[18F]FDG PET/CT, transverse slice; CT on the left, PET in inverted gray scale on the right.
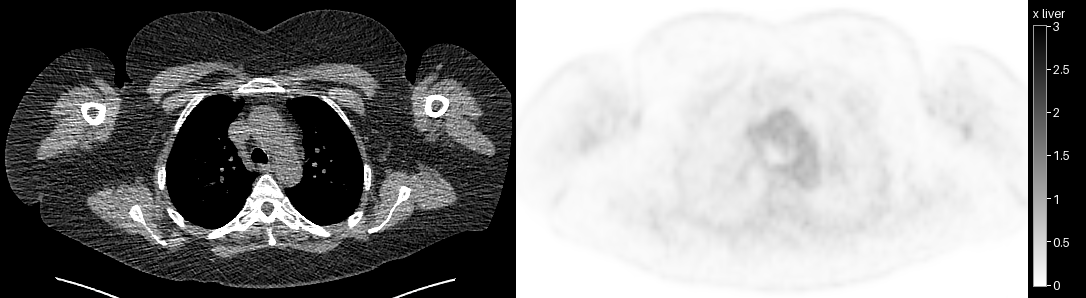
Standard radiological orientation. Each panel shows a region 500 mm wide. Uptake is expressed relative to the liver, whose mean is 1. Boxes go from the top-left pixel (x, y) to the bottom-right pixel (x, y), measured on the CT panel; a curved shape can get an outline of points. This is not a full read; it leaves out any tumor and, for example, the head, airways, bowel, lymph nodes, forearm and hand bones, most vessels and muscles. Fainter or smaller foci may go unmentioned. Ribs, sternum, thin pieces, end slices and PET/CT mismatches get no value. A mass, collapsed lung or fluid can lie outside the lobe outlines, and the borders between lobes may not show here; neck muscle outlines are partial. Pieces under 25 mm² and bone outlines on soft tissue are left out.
Thoracic level.
Lower lobe of the left lung at (288, 194) to (344, 224). Lower lobe of the right lung: (202, 209) to (237, 227). The upper lobe of the left lung is at (285, 99) to (363, 215), about 0.3 x liver. The upper lobe of the right lung is at (167, 97) to (257, 224), about 0.2 x liver. Aorta, (252, 111) to (301, 184), about 0.7 x liver. Left paraspinal muscles, (274, 223) to (303, 242), about 0.3 x liver. The right paraspinal muscles are at (234, 224) to (265, 242), about 0.3 x liver. Left humerus, (424, 95) to (448, 117), about 0.2 x liver. Right humerus (81, 102) to (105, 124): about 0.3 x liver. The left scapula is at (369, 186) to (409, 231). The right scapula is at (130, 205) to (145, 225) and (148, 229) to (165, 244). Sternum at (239, 78) to (284, 92). Vertebrae (parts of two levels) (254, 175) to (282, 198) and outline (255, 200) (264, 200) (259, 209) (267, 217) (275, 208) (271, 200) (276, 200) (283, 212) (294, 218) (297, 227) (292, 228) (276, 217) (267, 222) (257, 219) (239, 230) (240, 221) (254, 209) and (269, 233) to (274, 244): about 0.5 x liver. Right ribs at (175, 94) to (205, 128) and (158, 167) to (165, 188) and outline (249, 198) (251, 208) (240, 219) (236, 228) (217, 237) (208, 237) (210, 233) (234, 219) and (167, 209) to (182, 225). The left ribs are at (323, 97) to (348, 123) and (365, 164) to (370, 188) and outline (283, 198) (286, 198) (303, 217) (330, 234) (323, 236) (300, 226) (284, 208) and (349, 212) to (362, 227).